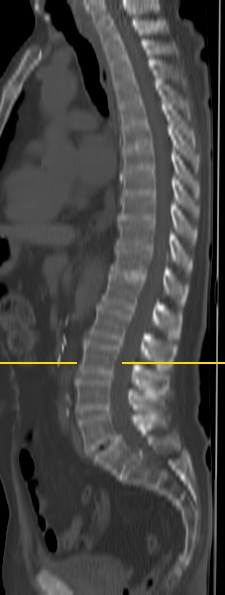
The yellow line on this side view shows where the following axial slice lies.
The line crosses the L3 vertebral body.
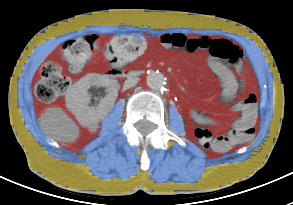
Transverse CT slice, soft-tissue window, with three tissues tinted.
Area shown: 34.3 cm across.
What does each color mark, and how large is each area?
Red: visceral fat, 113 cm²
Blue: skeletal muscle, 138 cm²
Yellow: subcutaneous fat, 129 cm²